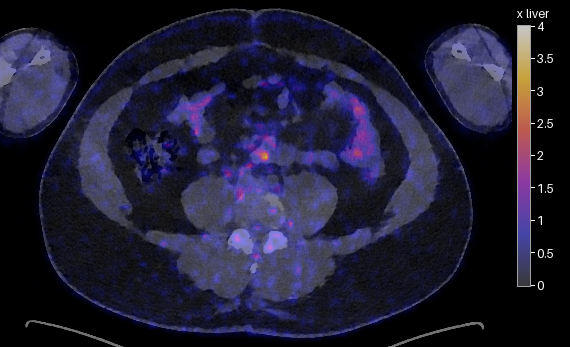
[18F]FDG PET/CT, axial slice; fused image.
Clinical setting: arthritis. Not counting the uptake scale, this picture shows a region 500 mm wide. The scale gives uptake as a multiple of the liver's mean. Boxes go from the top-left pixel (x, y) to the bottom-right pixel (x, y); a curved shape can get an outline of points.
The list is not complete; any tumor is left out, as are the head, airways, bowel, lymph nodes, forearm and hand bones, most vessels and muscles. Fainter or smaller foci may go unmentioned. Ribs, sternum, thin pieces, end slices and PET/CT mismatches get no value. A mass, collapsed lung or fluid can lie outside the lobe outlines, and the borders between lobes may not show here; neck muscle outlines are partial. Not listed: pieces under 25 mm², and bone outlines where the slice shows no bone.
Abdominal level.
Outlined structures:
- Left common iliac artery: (266, 174) to (277, 187)
- Right common iliac artery: (238, 166) to (251, 179)
- Left common iliac vein: (249, 179) to (265, 188)
- Right common iliac vein: (237, 179) to (248, 188)
- Left paraspinal muscles: (261, 246) to (331, 298); about 0.3 x liver
- Right paraspinal muscles: (181, 242) to (248, 295); about 0.2 x liver
- Left psoas muscle: (283, 174) to (333, 231); about 0.3 x liver
- Right psoas muscle: (184, 177) to (233, 228); about 0.2 x liver
- Vertebrae (parts of two levels): (229, 228) to (248, 246) and (269, 230) to (286, 247) and (236, 239) to (251, 253) and (264, 239) to (281, 252)